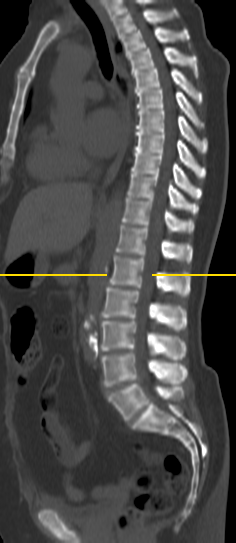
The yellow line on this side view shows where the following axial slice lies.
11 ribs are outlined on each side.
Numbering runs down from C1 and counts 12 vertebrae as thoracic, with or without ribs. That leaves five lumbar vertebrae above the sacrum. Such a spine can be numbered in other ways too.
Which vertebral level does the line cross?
The line runs through the body of L1.
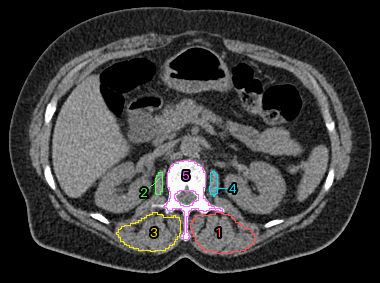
Transverse CT slice, soft-tissue window.
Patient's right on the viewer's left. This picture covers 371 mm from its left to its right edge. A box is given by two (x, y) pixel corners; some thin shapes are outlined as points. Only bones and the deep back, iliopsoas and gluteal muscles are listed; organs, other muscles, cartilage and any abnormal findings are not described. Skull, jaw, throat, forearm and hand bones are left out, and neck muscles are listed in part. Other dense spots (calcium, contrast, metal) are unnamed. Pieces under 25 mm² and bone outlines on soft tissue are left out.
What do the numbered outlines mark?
1: left deep back muscles
2: right psoas
3: right deep back muscles
4: left psoas
5: L1 vertebra
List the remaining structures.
Left 10th rib: (326, 169)-(332, 188)
Left 11th rib: (266, 220)-(282, 225)
Right 9th rib: (46, 105)-(54, 120)
Right 10th rib: (44, 166)-(54, 187)
Right 11th rib: (90, 214)-(106, 222)